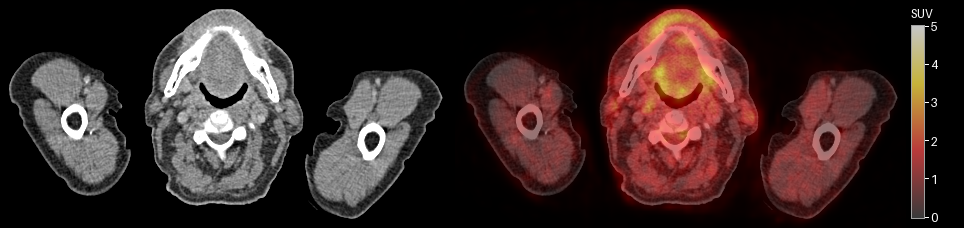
18F-FDG PET/CT, axial slice; left: CT; right: fused PET/CT.
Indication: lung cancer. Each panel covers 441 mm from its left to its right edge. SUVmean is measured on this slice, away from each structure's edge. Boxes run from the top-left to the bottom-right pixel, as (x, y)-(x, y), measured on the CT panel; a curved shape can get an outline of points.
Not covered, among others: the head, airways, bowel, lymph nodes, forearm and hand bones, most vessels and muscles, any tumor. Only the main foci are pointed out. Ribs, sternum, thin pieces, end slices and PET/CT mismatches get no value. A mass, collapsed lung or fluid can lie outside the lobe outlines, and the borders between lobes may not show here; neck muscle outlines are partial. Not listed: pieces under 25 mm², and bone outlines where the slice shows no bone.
Level of the upper cervical spine.
[{"structure": "left humerus", "location": "(358, 122)-(384, 160)", "uptake": "SUVmean 0.6"}, {"structure": "right humerus", "location": "(61, 104)-(87, 139)", "uptake": "SUVmean 0.8"}, {"structure": "cervical vertebrae (parts of two levels)", "location": "(210, 111)-(226, 121) and outline (206, 121) (209, 121) (215, 130) (206, 130) (206, 137) (215, 145) (226, 144) (236, 128) (242, 127) (245, 137) (233, 138) (225, 150) (225, 157) (221, 158) (218, 151) (206, 141) (196, 143) (193, 138) (196, 131) (204, 129) (203, 124) and (224, 121)-(232, 130)"}]